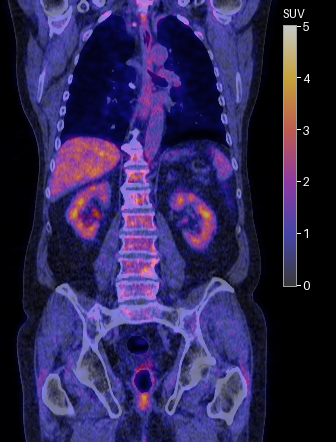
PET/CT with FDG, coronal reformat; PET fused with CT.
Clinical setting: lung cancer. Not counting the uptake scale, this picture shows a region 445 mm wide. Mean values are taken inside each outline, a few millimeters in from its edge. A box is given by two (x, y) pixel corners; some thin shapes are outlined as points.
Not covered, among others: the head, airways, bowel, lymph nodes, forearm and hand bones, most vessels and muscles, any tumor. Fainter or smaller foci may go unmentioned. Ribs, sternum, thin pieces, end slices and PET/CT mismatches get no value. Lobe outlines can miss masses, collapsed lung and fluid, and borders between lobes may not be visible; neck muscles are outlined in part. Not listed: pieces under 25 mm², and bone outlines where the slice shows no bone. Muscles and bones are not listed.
The plane lies in the back part of the trunk.
[{"structure": "left adrenal gland", "location": "(167, 172)-(171, 181)"}, {"structure": "left kidney", "location": "(169, 191)-(215, 248)", "uptake": "SUVmean about 2.4, similar to the liver"}, {"structure": "right kidney", "location": "(65, 182)-(110, 239)", "uptake": "SUVmean about 2.4, similar to the liver"}, {"structure": "liver", "location": "(50, 139)-(119, 201)", "uptake": "SUVmean about 2.5"}, {"structure": "left lower lobe", "location": "(161, 94)-(227, 153)", "uptake": "SUVmean about 0.4, well below the liver"}, {"structure": "right lower lobe", "location": "(60, 69)-(133, 147)", "uptake": "SUVmean about 0.5, well below the liver"}, {"structure": "left upper lobe", "location": "(157, 17)-(217, 98)", "uptake": "SUVmean about 0.5, well below the liver"}, {"structure": "right upper lobe", "location": "(73, 15)-(133, 74)", "uptake": "SUVmean about 0.5, well below the liver"}, {"structure": "pancreas", "location": "(199, 176)-(206, 183)"}, {"structure": "spleen", "location": "(211, 148)-(231, 181)", "uptake": "SUVmean about 1.7, below the liver"}, {"structure": "stomach", "location": "(164, 150)-(187, 160)"}, {"structure": "aorta", "location": "(144, 103)-(163, 158) and (150, 45)-(166, 65)", "uptake": "SUVmean about 1.4, below the liver"}, {"structure": "portal and splenic vein", "location": "(192, 167)-(205, 171)"}, {"structure": "pulmonary artery", "location": "(159, 69)-(179, 83)", "uptake": "SUVmean about 1.4, below the liver"}]
On PET there is increased uptake at (204, 212)-(207, 216), in or next to the left kidney (peak SUV 4.5 in this picture).